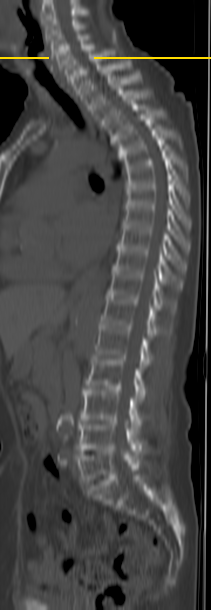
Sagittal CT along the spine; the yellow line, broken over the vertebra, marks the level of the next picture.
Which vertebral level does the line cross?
The line runs through the body of C5.
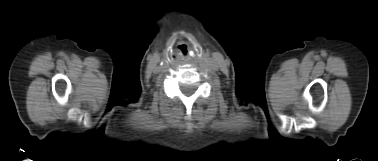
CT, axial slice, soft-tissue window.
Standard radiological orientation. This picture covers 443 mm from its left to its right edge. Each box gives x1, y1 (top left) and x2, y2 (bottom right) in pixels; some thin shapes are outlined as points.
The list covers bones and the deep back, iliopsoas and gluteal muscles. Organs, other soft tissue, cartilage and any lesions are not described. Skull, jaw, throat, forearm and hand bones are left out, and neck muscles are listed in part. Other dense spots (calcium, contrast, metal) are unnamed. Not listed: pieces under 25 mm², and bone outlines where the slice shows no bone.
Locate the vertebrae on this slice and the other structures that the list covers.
C5 vertebra: x1=164 y1=68 x2=200 y2=89. Part of C6: outline 205,83 209,86 208,94 205,97 198,96 193,101 189,115 180,97 177,95 170,97 166,92 168,86 176,84 184,96 190,97. Left clavicle: x1=281 y1=117 x2=293 y2=129. Left humerus: x1=304 y1=78 x2=326 y2=111. Right humerus at x1=52 y1=73 x2=70 y2=103. Left scapula: x1=294 y1=115 x2=313 y2=128. The left deep back muscles (part) are at x1=194 y1=103 x2=211 y2=121. Right deep back muscles (part) at x1=162 y1=103 x2=180 y2=121.